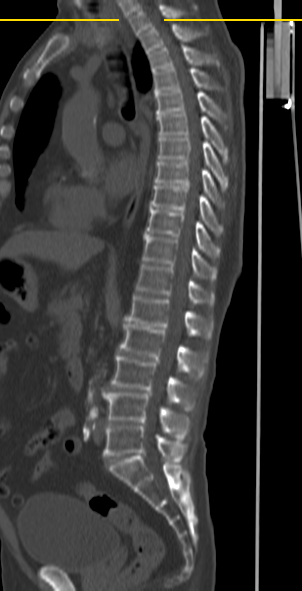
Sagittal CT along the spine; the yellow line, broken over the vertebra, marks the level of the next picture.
The line crosses the T1 vertebral body.
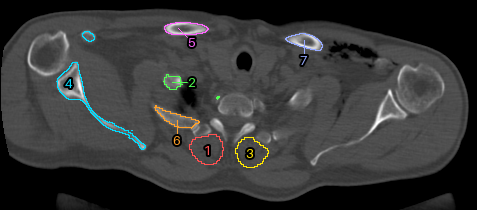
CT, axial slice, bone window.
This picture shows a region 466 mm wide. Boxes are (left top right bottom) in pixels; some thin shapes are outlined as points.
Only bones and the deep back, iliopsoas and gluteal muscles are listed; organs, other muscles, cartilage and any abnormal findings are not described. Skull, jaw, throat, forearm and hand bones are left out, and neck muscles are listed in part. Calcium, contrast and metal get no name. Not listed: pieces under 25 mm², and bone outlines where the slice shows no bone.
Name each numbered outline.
1: right paraspinal muscles
2: right rib 1
3: left paraspinal muscles
4: right scapula
5: right clavicle
6: right rib 2
7: left clavicle
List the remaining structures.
T1: (218 93 253 116) and (232 124 254 143) and (212 124 227 140)
Part of T2: (192 124 210 136) and (257 131 270 143) and (211 117 222 124)
Left rib 1: (289 90 310 109) and (255 102 263 108)
Left rib 2: (272 131 280 138)
Left humerus: (395 64 444 112)
Right humerus: (27 31 71 76)
Left scapula: outline 388,89 393,91 407,112 403,119 386,120 359,142 333,148 312,164 311,160 319,152 364,135 and (378 59 385 66)